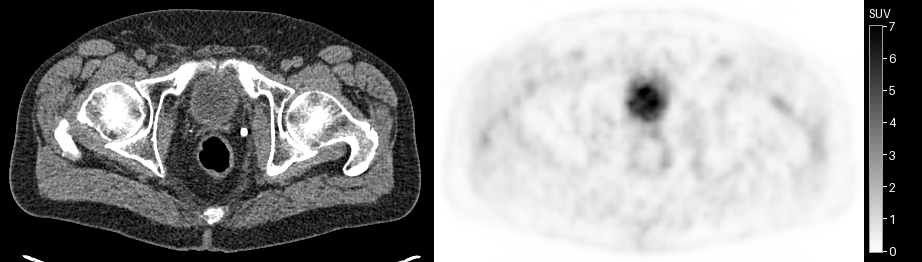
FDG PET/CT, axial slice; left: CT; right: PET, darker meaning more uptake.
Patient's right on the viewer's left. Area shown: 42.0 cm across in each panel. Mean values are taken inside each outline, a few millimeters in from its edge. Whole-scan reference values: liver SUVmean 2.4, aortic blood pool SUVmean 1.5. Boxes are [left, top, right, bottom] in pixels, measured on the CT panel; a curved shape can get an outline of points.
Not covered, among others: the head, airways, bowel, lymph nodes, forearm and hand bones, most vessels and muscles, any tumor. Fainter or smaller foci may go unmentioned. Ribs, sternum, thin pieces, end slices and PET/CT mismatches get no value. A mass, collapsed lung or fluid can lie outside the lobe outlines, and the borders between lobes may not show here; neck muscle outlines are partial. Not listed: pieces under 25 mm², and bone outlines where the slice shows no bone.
Pelvic level.
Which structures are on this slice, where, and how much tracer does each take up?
[{"structure": "bladder", "location": "[190, 75, 238, 120]", "uptake": "peak above the display maximum of SUV 7"}, {"structure": "left femoral artery", "location": "[292, 57, 302, 67]"}, {"structure": "right femoral artery", "location": "[135, 49, 145, 59]"}, {"structure": "left femoral vein", "location": "[281, 58, 291, 70]"}, {"structure": "right femoral vein", "location": "[146, 55, 156, 65]"}, {"structure": "left gluteus maximus", "location": "[235, 164, 390, 225]", "uptake": "mean SUV 0.6"}, {"structure": "right gluteus maximus", "location": "[40, 155, 185, 225]", "uptake": "mean SUV 0.6"}, {"structure": "right gluteus medius", "location": "[37, 100, 59, 147]", "uptake": "mean SUV 1.0"}, {"structure": "left iliopsoas muscle", "location": "[295, 63, 340, 93]", "uptake": "mean SUV 0.8"}, {"structure": "right iliopsoas muscle", "location": "[101, 54, 136, 74]", "uptake": "mean SUV 0.9"}, {"structure": "left pelvic bone", "location": "outline 234,58 251,64 269,80 293,89 293,94 283,103 280,123 284,131 291,132 316,151 313,156 292,163 282,173 267,174 272,140 270,106 263,97 250,96 244,90 233,68 227,70 228,73 220,70 224,60", "uptake": "mean SUV 0.5"}, {"structure": "right pelvic bone", "location": "outline 203,60 211,61 213,67 198,71 179,94 169,94 160,106 156,145 162,176 137,160 106,147 110,141 131,134 140,126 142,128 149,120 149,101 138,96 141,94 135,81 165,77 187,61", "uptake": "mean SUV 0.5"}, {"structure": "coccyx or lowest sacrum", "location": "[204, 208, 223, 222]"}, {"structure": "left femur", "location": "[286, 90, 378, 175]", "uptake": "mean SUV 0.5"}, {"structure": "right femur", "location": "[73, 81, 144, 141] and [54, 119, 79, 157]", "uptake": "mean SUV 0.5"}]